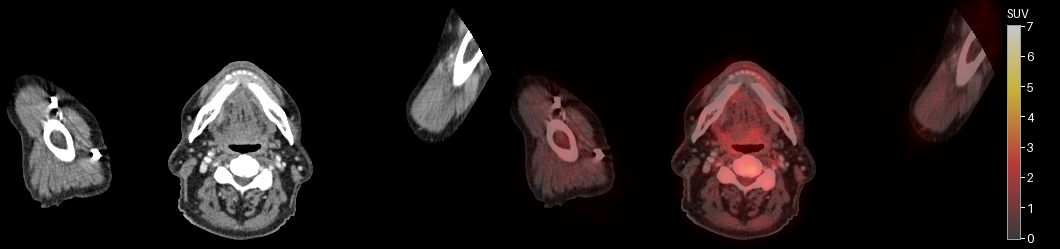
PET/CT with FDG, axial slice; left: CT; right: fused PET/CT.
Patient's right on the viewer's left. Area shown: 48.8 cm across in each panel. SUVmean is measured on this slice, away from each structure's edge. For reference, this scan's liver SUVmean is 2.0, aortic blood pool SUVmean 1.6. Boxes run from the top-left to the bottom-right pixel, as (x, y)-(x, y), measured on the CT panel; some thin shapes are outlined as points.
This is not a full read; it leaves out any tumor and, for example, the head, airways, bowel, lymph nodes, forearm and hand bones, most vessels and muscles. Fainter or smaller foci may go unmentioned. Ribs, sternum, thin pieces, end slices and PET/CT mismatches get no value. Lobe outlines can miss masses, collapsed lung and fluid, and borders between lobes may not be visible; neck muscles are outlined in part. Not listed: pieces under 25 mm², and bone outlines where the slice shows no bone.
Level of the middle cervical spine.
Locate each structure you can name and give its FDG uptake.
Left humerus (453, 34)-(481, 86): SUVmean 0.8. The right humerus is at (44, 118)-(74, 162), SUVmean 1.2. Cervical vertebrae (parts of two levels) at (233, 155)-(256, 171) and (231, 162)-(258, 176) and outline (219, 166) (226, 169) (233, 181) (242, 188) (252, 183) (265, 169) (270, 169) (270, 185) (240, 190) (234, 187) (232, 182) (217, 181) (214, 174).